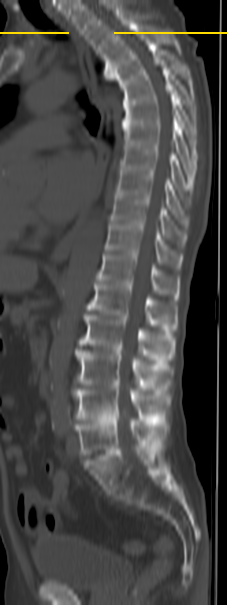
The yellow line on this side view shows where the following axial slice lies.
The line runs through the body of T2.
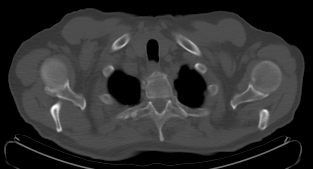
Transverse CT slice, bone window.
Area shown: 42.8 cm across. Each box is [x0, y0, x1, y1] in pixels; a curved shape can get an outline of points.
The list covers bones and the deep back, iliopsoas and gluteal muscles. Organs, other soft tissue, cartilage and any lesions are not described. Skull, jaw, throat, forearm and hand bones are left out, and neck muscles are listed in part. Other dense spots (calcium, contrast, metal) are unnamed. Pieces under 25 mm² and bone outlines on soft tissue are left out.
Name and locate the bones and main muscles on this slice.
The part of T1 is at [150, 72, 165, 77]. T2 vertebra: [146, 77, 172, 98]. The part of T3 is at outline 168,101 184,118 168,117 160,128 163,138 160,140 158,127 150,116 144,115 137,119 133,116 149,102 160,114. Left 1st rib: [195, 63, 206, 73]. Left 2nd rib: [208, 85, 217, 95]. Left 3rd rib: outline 174,97 183,106 193,110 205,109 207,113 200,116 190,115 188,112 185,112 183,108 176,105. The right 1st rib is at [103, 65, 113, 76]. Right 2nd rib at [100, 94, 111, 103] and [142, 81, 144, 87]. The right 3rd rib is at [117, 103, 144, 118]. Left clavicle at [176, 34, 200, 55]. Right clavicle at [112, 33, 129, 49]. The left humerus is at [250, 61, 281, 95]. The right humerus is at [41, 59, 68, 86]. Left scapula at [231, 82, 265, 108] and [258, 109, 269, 129]. Right scapula at outline 68,81 70,88 83,97 85,104 81,109 70,101 64,101 59,110 61,130 57,131 50,112 57,98 49,94 45,86 58,87. Left deep back muscles: [164, 118, 187, 137]. Right deep back muscles: [132, 117, 156, 136].